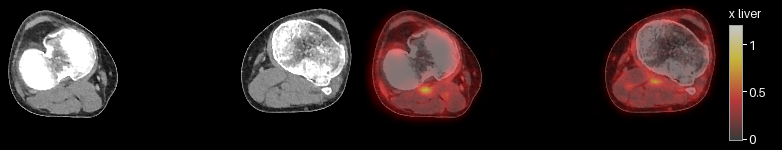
18F-FDG PET/CT, axial view; CT on the left, PET fused with CT on the right.
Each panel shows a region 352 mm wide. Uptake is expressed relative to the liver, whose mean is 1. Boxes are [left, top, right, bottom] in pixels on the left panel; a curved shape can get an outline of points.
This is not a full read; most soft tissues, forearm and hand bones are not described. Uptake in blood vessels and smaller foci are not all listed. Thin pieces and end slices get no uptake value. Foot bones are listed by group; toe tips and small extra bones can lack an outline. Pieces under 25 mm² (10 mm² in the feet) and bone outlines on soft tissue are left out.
Knee region.
| Structure | Location | Uptake |
|---|---|---|
| left fibula | [321, 84, 331, 94] | - |
| left tibia | [271, 20, 345, 85] | mean uptake 0.1 times the liver's |
| right tibia | [19, 29, 95, 89] | mean uptake 0.1 times the liver's |